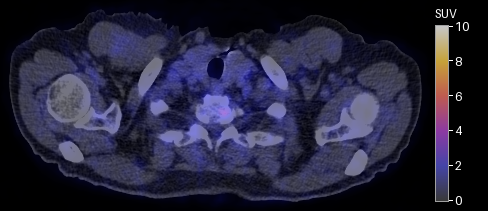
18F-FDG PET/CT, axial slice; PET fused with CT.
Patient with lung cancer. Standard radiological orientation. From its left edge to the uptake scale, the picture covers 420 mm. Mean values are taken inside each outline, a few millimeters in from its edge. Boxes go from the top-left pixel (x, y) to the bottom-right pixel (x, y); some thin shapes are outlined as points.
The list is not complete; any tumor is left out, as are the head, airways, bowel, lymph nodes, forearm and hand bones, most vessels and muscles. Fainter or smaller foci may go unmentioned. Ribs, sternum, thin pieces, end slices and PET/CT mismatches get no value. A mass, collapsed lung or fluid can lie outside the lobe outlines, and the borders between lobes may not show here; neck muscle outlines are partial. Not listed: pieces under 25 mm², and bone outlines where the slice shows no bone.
The slice passes through the thoracic inlet.
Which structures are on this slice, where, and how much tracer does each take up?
The left thyroid lobe is at (223, 52) to (243, 86), SUVmean 1.2. The right thyroid lobe is at (193, 48) to (218, 82), SUVmean 1.4. Left deep back muscles, (221, 142) to (250, 169), SUVmean 1.0. Right deep back muscles (179, 142) to (207, 166): SUVmean 1.1. Left clavicle, (262, 57) to (287, 94), SUVmean 1.0. Right clavicle (137, 59) to (160, 99): SUVmean 0.6. Left humerus (345, 92) to (379, 130): SUVmean 0.6. Right humerus, (45, 74) to (91, 124), SUVmean 0.3. Left scapula (315, 108) to (370, 144) and (346, 150) to (368, 174): SUVmean 0.9. Right scapula, (74, 102) to (120, 132) and (58, 142) to (82, 161), SUVmean 0.9. Vertebrae (parts of two levels) (196, 97) to (232, 123) and (174, 125) to (204, 146) and (224, 127) to (253, 147) and (194, 130) to (232, 152): SUVmean 1.8. The right ribs are at (151, 102) to (167, 113) and (161, 131) to (177, 141). Left ribs: (267, 104) to (284, 116) and (249, 131) to (281, 144).